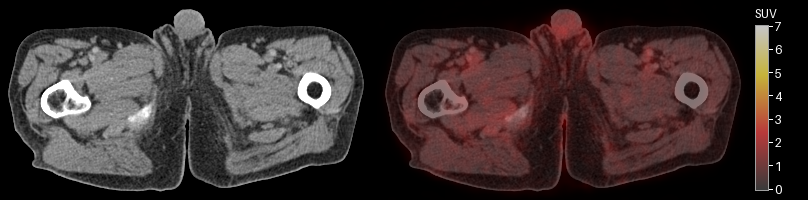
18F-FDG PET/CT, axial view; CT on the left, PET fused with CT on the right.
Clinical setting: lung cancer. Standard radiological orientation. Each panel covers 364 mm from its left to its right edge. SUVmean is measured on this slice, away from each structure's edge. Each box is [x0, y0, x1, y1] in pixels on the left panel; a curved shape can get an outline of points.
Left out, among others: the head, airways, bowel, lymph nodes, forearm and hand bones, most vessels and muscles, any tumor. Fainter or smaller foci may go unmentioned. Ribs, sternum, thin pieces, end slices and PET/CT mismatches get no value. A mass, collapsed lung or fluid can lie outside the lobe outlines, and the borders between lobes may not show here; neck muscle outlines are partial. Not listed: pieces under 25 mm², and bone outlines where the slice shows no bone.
Pelvis.
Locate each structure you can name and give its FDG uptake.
Left gluteus maximus, [233, 120, 331, 168], SUVmean 0.7. The right gluteus maximus is at [46, 129, 148, 173], SUVmean 0.8. Right iliopsoas: [70, 72, 78, 82]. Right ischium at [130, 105, 151, 121]. Left femur, [298, 72, 330, 107], SUVmean 0.4. Right femur, [41, 80, 89, 117], SUVmean 0.5.